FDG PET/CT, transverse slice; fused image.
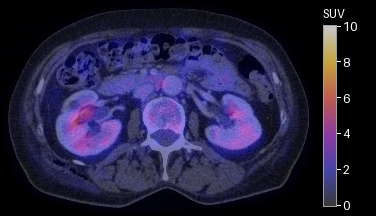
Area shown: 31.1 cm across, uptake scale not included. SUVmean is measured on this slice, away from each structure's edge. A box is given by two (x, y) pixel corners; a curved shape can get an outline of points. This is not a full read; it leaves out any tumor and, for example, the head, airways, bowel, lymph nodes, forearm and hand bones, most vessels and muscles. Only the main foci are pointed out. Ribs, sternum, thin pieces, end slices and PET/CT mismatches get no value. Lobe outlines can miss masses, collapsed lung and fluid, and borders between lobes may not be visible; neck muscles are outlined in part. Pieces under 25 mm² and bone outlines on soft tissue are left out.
Abdominal level.
The left kidney is at (204, 94)-(260, 148). Right kidney: (57, 89)-(120, 154). Pancreas: (121, 74)-(142, 85). The aorta is at (161, 75)-(182, 94), SUVmean 2.1. Inferior vena cava: (134, 83)-(153, 97). The left deep back muscles are at (171, 152)-(239, 190), SUVmean 0.6. Right deep back muscles, (91, 154)-(159, 190), SUVmean 0.7. Left psoas: (189, 112)-(197, 134). Right psoas: (128, 111)-(139, 136). Vertebra outline (160, 97) (171, 98) (182, 106) (183, 139) (200, 148) (188, 151) (181, 147) (169, 151) (165, 167) (159, 150) (140, 145) (148, 137) (148, 128) (143, 121) (144, 108) and (163, 171)-(167, 179): SUVmean 2.6. The right ribs are at (37, 81)-(42, 93) and (38, 126)-(42, 134) and (74, 160)-(83, 164). Left rib: (281, 112)-(285, 122).
Increased uptake in or close to the right kidney lies at (71, 107)-(89, 128); peak SUV 5.0 in this picture.